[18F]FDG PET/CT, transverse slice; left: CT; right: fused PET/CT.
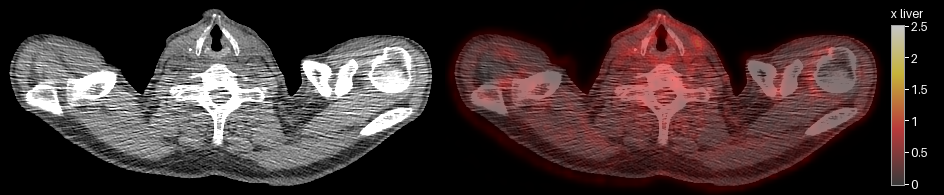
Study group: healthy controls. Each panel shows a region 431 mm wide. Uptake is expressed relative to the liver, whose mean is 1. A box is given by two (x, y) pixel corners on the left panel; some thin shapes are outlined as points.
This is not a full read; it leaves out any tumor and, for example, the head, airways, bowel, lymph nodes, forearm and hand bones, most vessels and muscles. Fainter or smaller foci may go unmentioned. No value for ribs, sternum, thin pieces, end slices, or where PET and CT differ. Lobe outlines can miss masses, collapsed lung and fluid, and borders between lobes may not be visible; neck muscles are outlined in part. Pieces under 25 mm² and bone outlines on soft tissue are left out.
The slice passes through the lower neck.
The left deep back muscles (part) are at (226, 111)-(254, 147), mean uptake 0.4 times the liver's. Right deep back muscles (part) (181, 109)-(211, 141): mean uptake 0.4 times the liver's. Left clavicle (303, 60)-(333, 96): mean uptake 0.2 times the liver's. Right clavicle (66, 70)-(116, 102): mean uptake 0.4 times the liver's. Left humerus (368, 47)-(411, 96): mean uptake 0.1 times the liver's. Left scapula (332, 59)-(367, 98) and (361, 107)-(410, 135): mean uptake 0.2 times the liver's. Right scapula (27, 69)-(61, 114): mean uptake 0.3 times the liver's. Vertebrae (parts of two levels) (192, 65)-(236, 87) and outline (206, 82) (214, 86) (206, 91) (209, 99) (218, 106) (229, 101) (232, 94) (226, 88) (233, 82) (238, 88) (257, 88) (263, 94) (262, 101) (243, 101) (229, 112) (223, 120) (220, 142) (213, 139) (215, 123) (210, 112) (197, 99) (178, 101) (175, 98) (180, 86) (202, 88): mean uptake 0.6 times the liver's. Right rib: (170, 87)-(176, 95).